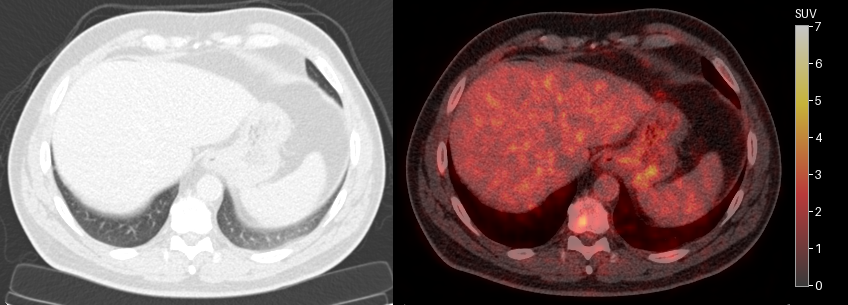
[18F]FDG PET/CT, axial slice (lung window); left: CT; right: fused PET/CT.
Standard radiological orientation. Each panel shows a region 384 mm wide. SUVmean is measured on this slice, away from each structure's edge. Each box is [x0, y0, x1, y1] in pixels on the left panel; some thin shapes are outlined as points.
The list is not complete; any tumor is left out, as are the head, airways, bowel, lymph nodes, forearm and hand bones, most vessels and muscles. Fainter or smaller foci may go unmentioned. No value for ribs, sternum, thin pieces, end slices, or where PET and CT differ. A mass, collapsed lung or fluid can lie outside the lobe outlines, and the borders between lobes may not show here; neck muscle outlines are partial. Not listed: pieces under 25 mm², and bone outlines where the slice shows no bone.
Lower chest and upper abdomen.
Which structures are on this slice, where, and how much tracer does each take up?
Anatomy and uptake:
Liver: [53, 61, 257, 208]; SUVmean about 2.1
Left lower lobe: outline 345,172 341,188 328,211 307,233 290,238 285,235 281,243 273,242 273,246 252,249 236,245 219,228 216,215 225,188 239,220 246,227 265,234 295,228 315,213 335,191
Right lower lobe: outline 51,158 67,188 85,206 102,214 131,216 142,210 159,192 176,183 177,193 164,223 154,236 139,245 115,246 91,237 73,217 56,184; SUVmean about 0.6
Left upper lobe: outline 305,59 312,62 337,92 340,100 335,100 309,77
Spleen: [241, 152, 324, 221]; SUVmean about 1.7
Stomach: [221, 102, 291, 188]; SUVmean about 2.2; within 1 cm of its outline or inside it: peak SUV 4.2 in this picture
Aorta: [196, 175, 221, 200]; SUVmean about 1.5
Inferior vena cava: [162, 158, 180, 174]; SUVmean about 1.2
Left deep back muscles: [196, 255, 247, 278]; SUVmean about 0.8
Right deep back muscles: [133, 252, 186, 278]; SUVmean about 0.8
Vertebrae (parts of three levels): [172, 199, 211, 234] and [173, 236, 181, 241] and [172, 239, 212, 258] and [213, 253, 218, 261] and [190, 266, 194, 272]
Right ribs: [50, 79, 66, 112] and [41, 142, 49, 172] and [56, 198, 81, 234] and [111, 249, 137, 258]
Left ribs: [317, 61, 341, 92] and [352, 132, 358, 164] and [324, 192, 344, 225] and [252, 250, 291, 261]